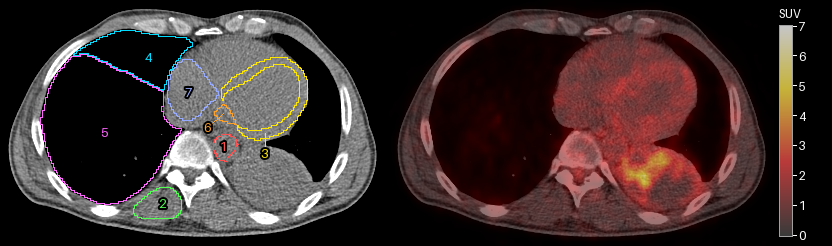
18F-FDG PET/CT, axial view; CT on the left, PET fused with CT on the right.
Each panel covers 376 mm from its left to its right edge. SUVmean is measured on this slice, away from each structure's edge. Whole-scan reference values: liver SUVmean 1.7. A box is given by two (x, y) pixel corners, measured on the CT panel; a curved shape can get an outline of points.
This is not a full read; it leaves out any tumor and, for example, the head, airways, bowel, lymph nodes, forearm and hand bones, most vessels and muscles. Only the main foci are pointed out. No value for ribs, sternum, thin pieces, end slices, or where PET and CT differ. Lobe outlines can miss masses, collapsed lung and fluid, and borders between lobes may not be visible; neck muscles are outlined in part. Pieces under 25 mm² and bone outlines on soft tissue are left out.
Chest.
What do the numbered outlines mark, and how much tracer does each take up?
1: aorta, SUVmean 1.7, similar to the liver
2: right deep back muscles, SUVmean 0.6
3: myocardium, SUVmean 1.7, similar to the liver
4: right middle lobe, SUVmean 0.2, well below the liver
5: right lower lobe, SUVmean 0.4, well below the liver
6: left atrium
7: right atrium, SUVmean 1.2, below the liver
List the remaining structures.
Left lower lobe: (307, 64)-(337, 126); SUVmean 0.2, well below the liver
Left upper lobe: outline (334, 88) (340, 102) (337, 148) (326, 172) (319, 180) (314, 180) (298, 156) (270, 142) (291, 137) (305, 110) (316, 127) (330, 127) (327, 122) (333, 118) (330, 111) (334, 106) and outline (277, 34) (298, 42) (321, 62) (309, 71) (309, 83) (313, 90) (309, 106) (307, 74) (277, 40); SUVmean 0.4, well below the liver
Left ventricle: (224, 65)-(298, 129); SUVmean 1.4, below the liver
Right ventricle: (196, 41)-(284, 90); SUVmean 1.1, below the liver
Inferior vena cava: (165, 107)-(190, 126)
Left deep back muscles: (193, 190)-(241, 224); SUVmean 0.7
Sternum: (197, 28)-(220, 34)
Vertebrae (parts of two levels): outline (185, 133) (180, 145) (183, 148) (183, 156) (193, 157) (197, 164) (204, 165) (210, 156) (212, 163) (201, 169) (171, 164) (171, 148) (177, 137) and (168, 170)-(183, 177) and (199, 173)-(212, 181) and outline (167, 176) (181, 179) (181, 183) (188, 187) (192, 187) (196, 182) (209, 184) (213, 181) (213, 183) (197, 190) (187, 204) (181, 188) (171, 183)
Right ribs: outline (79, 41) (81, 44) (67, 57) (52, 78) (44, 84) (45, 77) (57, 57) and (31, 121)-(43, 155) and (162, 160)-(170, 173) and (48, 171)-(70, 200) and (93, 205)-(118, 215)
Left ribs: (341, 88)-(350, 133) and (330, 154)-(346, 183) and (212, 163)-(226, 185) and (294, 193)-(320, 215) and (250, 213)-(276, 223)
Increased uptake in the chest, left of the midline covers (230, 149)-(294, 190) (peak SUV 5.5 in this picture).